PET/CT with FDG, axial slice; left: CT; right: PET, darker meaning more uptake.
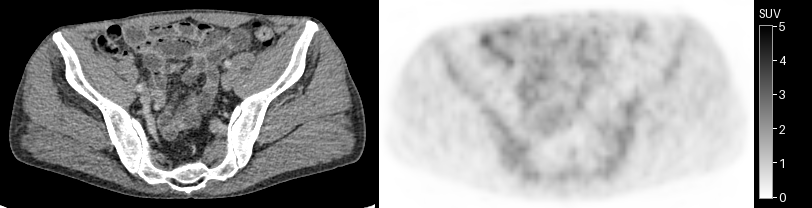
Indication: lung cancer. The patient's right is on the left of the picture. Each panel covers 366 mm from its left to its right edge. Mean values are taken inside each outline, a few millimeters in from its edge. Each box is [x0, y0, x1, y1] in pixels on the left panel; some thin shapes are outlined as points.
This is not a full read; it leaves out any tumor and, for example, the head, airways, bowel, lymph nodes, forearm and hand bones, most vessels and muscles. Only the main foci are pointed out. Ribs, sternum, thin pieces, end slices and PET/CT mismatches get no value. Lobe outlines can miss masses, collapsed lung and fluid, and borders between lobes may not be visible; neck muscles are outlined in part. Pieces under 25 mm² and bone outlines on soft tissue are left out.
Pelvis.
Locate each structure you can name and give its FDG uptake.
Structures:
- Left iliac artery: [225, 60, 230, 66]
- Right iliac artery: [135, 83, 144, 91]
- Left iliac vein: [222, 72, 231, 90]
- Right iliac vein: [140, 91, 150, 102]
- Left gluteus maximus: [235, 120, 350, 185]; SUVmean 0.6
- Right gluteus maximus: outline 31,124 101,154 133,175 141,187 131,187 37,156 23,140 26,127; SUVmean 0.5
- Left gluteus medius: [266, 46, 345, 137]; SUVmean 0.8
- Right gluteus medius: outline 35,57 44,60 45,73 57,97 101,127 107,135 105,142 94,143 51,128 29,114 25,100 26,78 29,64; SUVmean 0.7
- Left gluteus minimus: outline 314,34 321,35 324,41 315,74 304,90 280,100 302,76 306,49; SUVmean 0.8
- Right gluteus minimus: outline 51,46 59,55 65,79 94,107 96,116 66,99 58,90 46,56; SUVmean 0.6
- Left iliopsoas: [228, 26, 302, 96]; SUVmean 0.7
- Right iliopsoas: [72, 38, 136, 105]; SUVmean 0.8
- Left ilium: outline 306,21 313,21 316,31 305,49 304,70 295,82 268,103 258,134 251,144 250,156 239,167 231,143 231,131 239,117 240,104 270,86 283,73 302,39; SUVmean 1.6
- Right ilium: outline 57,32 76,54 85,79 124,109 130,118 141,144 138,167 133,170 128,170 123,163 109,136 102,111 66,79 65,58 52,39; SUVmean 1.5
- Sacrum: outline 234,111 238,111 238,116 230,126 230,143 238,168 231,176 225,179 211,177 202,187 188,193 167,182 151,183 140,176 143,146 134,121 144,132 148,160 155,169 170,172 195,163 213,169 218,168 228,154 228,127; SUVmean 1.4